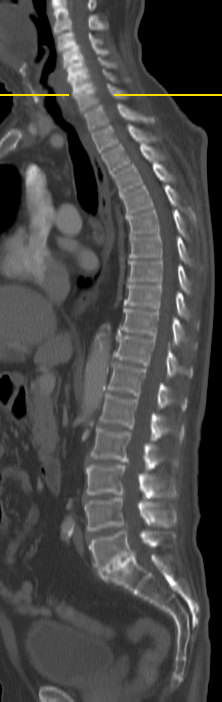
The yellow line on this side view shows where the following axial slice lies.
The slice is at C7.
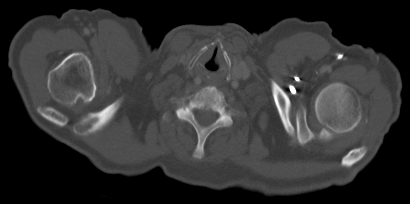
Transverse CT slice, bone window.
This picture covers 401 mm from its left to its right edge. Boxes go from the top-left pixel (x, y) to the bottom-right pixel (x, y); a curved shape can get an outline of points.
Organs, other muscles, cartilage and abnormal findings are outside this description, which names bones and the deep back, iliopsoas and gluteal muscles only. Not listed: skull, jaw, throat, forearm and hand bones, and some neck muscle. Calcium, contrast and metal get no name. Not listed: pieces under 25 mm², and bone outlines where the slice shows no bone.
| Structure | Location |
|---|---|
| part of C6 | (205, 87) to (215, 89) |
| C7 vertebra | outline (202, 88) (221, 93) (225, 111) (232, 108) (243, 111) (244, 115) (232, 115) (229, 126) (212, 130) (204, 139) (203, 155) (199, 158) (193, 155) (198, 146) (195, 127) (176, 113) (179, 108) (188, 107) (190, 100) (185, 98) (183, 104) (178, 104) (172, 103) (170, 97) (188, 97) |
| part of T1 | (162, 113) to (169, 119) |
| left clavicle | (271, 80) to (295, 142) |
| right clavicle | (74, 99) to (122, 134) |
| left humerus | (314, 82) to (362, 135) |
| right humerus | (47, 52) to (96, 106) |
| left scapula | (295, 107) to (340, 146) and (341, 146) to (366, 167) |
| right scapula | (38, 107) to (67, 126) |
| left deep back muscles (part) | (209, 131) to (240, 158) |
| right deep back muscles (part) | (162, 124) to (192, 152) |